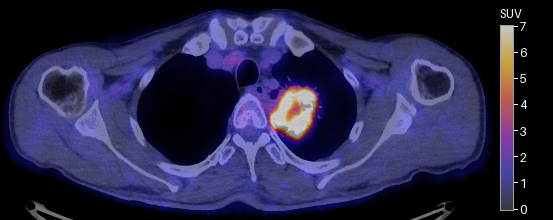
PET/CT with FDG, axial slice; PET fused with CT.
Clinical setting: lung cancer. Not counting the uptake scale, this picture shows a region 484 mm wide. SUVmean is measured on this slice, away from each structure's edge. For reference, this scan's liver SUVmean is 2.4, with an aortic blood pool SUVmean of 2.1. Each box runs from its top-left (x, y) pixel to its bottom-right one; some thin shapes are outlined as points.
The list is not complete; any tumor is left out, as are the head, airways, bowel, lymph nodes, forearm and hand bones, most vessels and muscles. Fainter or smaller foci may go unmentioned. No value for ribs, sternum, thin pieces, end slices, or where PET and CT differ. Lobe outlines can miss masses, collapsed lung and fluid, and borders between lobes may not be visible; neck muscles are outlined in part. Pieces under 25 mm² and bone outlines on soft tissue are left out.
Thoracic level.
On this slice:
Left upper lobe: (272, 52) to (355, 160); SUVmean 0.5, well below the liver
Right upper lobe: (138, 55) to (237, 165); SUVmean 0.2, well below the liver
Left deep back muscles: (256, 153) to (282, 180); SUVmean 0.9
Right deep back muscles: (218, 152) to (246, 180); SUVmean 1.0
Left clavicle: (270, 20) to (284, 44)
Right clavicle: (207, 18) to (226, 47)
Left humerus: (407, 58) to (453, 104); SUVmean 0.5
Right humerus: (38, 66) to (89, 119); SUVmean 0.4
Left scapula: outline (398, 94) (415, 109) (405, 131) (390, 136) (360, 164) (338, 172) (320, 187) (319, 183) (327, 175) (359, 161) (373, 148) (395, 109); SUVmean 1.0
Right scapula: outline (94, 101) (98, 103) (114, 148) (139, 168) (176, 186) (174, 191) (131, 166) (101, 140) (78, 130) (76, 119); SUVmean 1.0
Sternum: (225, 18) to (273, 43)
Vertebrae (parts of two levels): (233, 95) to (266, 127) and (258, 133) to (268, 143) and (233, 135) to (242, 140) and outline (234, 140) (253, 145) (264, 143) (257, 148) (254, 155) (255, 179) (251, 178) (246, 153) and (266, 144) to (283, 163) and (219, 146) to (234, 163); SUVmean 1.7
Right ribs: (181, 37) to (207, 56) and (139, 71) to (152, 90) and (131, 120) to (144, 144) and outline (229, 135) (217, 161) (196, 175) (179, 175) (160, 166) (197, 164) (206, 159)
Left ribs: (290, 32) to (313, 56) and (344, 71) to (358, 88) and (350, 123) to (361, 141) and outline (271, 128) (299, 158) (310, 162) (336, 163) (323, 172) (308, 172) (286, 161) (270, 135)
Focal uptake in the chest, left of the midline, next to the left upper lobe, at (269, 87) to (318, 140): peak above SUV 7, the top of the scale.